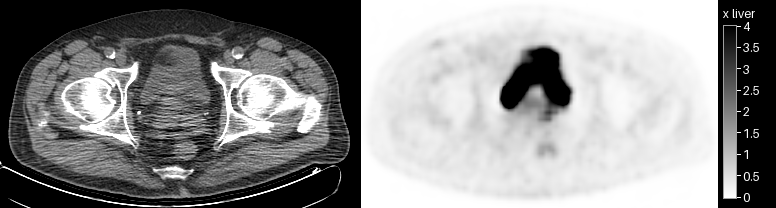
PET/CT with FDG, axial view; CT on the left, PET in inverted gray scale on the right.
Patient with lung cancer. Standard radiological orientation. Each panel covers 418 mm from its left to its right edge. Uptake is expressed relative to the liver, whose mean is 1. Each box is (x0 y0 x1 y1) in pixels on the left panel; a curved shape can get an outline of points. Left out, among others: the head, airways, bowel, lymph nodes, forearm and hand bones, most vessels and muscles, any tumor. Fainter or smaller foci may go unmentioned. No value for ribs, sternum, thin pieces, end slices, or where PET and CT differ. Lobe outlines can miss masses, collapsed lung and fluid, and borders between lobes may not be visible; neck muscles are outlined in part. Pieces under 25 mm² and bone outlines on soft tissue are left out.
The slice passes through the pelvis.
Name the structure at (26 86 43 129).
Right gluteus medius, mean uptake 0.4 times the liver's.
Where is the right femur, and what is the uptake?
At (61 77 114 123); mean uptake 0.3 times the liver's.
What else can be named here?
Left femoral vein: (224 51 233 64)
Right iliopsoas: (73 49 103 69); mean uptake 0.5 times the liver's
Urinary bladder: (142 48 207 107); peak above 4 times the liver's mean, the top of the scale
Right external iliac or femoral artery: (105 48 114 58)
Right external iliac or femoral vein: (115 53 125 65)
Left femur: (238 74 320 131); mean uptake 0.2 times the liver's
Left hip bone around the acetabulum: outline 213,63 224,68 241,69 250,74 244,83 232,90 232,103 239,109 271,122 268,132 257,131 242,135 218,146 226,125 227,108 223,87 212,71; mean uptake 0.5 times the liver's
Right gluteus maximus: (35 138 154 186); mean uptake 0.4 times the liver's
Left gluteus maximus: outline 317,130 325,133 325,141 316,148 215,184 200,185 197,182 197,177 204,170 228,154 256,146 286,144; mean uptake 0.3 times the liver's
Coccyx or lowest sacrum: (155 167 190 177)
Right gluteus minimus: (43 108 52 121)
Right hip bone around the acetabulum: (82 64 137 145); mean uptake 0.6 times the liver's
Left iliopsoas: (246 49 277 70); mean uptake 0.4 times the liver's
Left femoral artery: (232 47 243 58)
Increased uptake in or close to the urinary bladder lies at (139 46 210 120); peak above 4 times the liver's mean, the top of the scale.